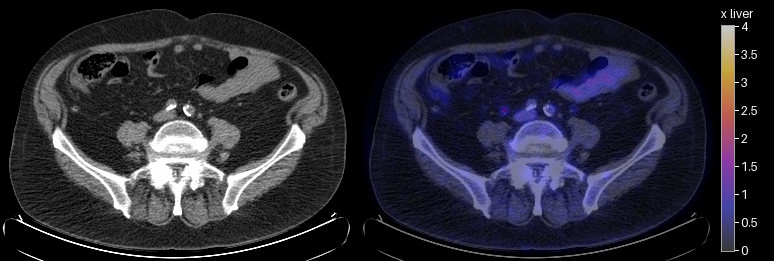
[18F]FDG PET/CT, axial view; left: CT; right: fused PET/CT.
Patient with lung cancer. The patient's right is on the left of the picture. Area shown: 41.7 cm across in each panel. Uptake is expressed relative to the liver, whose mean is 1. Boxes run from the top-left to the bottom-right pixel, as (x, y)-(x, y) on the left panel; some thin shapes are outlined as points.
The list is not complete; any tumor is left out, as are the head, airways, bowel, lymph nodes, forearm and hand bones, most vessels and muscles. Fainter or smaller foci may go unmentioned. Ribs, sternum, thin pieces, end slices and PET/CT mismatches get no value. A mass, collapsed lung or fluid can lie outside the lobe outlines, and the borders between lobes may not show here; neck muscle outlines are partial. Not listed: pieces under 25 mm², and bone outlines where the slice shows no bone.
Pelvic level.
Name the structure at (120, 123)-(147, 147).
Right psoas, mean uptake 0.3 times the liver's.
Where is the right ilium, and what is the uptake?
Outline (57, 129) (85, 162) (122, 179) (130, 201) (128, 216) (114, 206) (112, 196) (98, 179) (54, 145) (52, 136); mean uptake 0.5 times the liver's.
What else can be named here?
Right common iliac vein: (154, 111)-(166, 122)
Right common iliac artery: (165, 99)-(176, 110)
Left ilium: outline (294, 125) (304, 136) (301, 146) (253, 179) (241, 191) (236, 208) (227, 213) (223, 200) (229, 179) (268, 161) (284, 143); mean uptake 0.5 times the liver's
Left gluteus medius: outline (295, 152) (299, 156) (298, 162) (279, 184) (253, 201) (241, 200) (249, 185) (281, 159); mean uptake 0.3 times the liver's
Left psoas: (210, 119)-(237, 149); mean uptake 0.3 times the liver's
Right gluteus medius: outline (57, 153) (99, 182) (109, 198) (102, 200) (73, 180) (57, 162); mean uptake 0.3 times the liver's
Vertebrae (parts of two levels): (151, 121)-(205, 150) and outline (162, 158) (204, 162) (220, 171) (222, 177) (196, 177) (190, 171) (183, 175) (189, 165) (186, 162) (167, 162) (165, 165) (174, 183) (178, 184) (182, 178) (187, 178) (180, 192) (181, 213) (174, 214) (175, 195) (168, 180) (155, 186) (147, 177) (131, 177) (132, 173) and (191, 184)-(200, 188); mean uptake 0.6 times the liver's
Right deep back muscles: (133, 187)-(171, 222); mean uptake 0.4 times the liver's
Left common iliac vein: (167, 111)-(175, 118)
Left common iliac artery: (183, 104)-(194, 116)
Left deep back muscles: (183, 193)-(220, 223); mean uptake 0.4 times the liver's